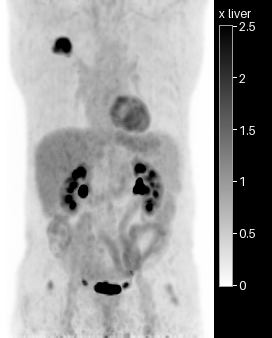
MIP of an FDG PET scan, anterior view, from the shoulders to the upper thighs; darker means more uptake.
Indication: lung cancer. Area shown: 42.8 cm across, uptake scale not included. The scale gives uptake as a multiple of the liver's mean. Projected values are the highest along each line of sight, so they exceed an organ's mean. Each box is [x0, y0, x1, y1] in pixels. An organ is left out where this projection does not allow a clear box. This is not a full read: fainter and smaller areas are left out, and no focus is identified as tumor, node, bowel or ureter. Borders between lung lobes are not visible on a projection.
Heart, [81, 82, 149, 133], peak uptake 1.9 times the liver's mean. Liver, [34, 124, 123, 215], projected value about 1.1 x the liver's mean. Spleen, [129, 130, 180, 195], projected value about 0.8 x the liver's mean. Left kidney [130, 159, 163, 218]: peak above 2.5 times the liver's mean, the top of the scale. Right kidney, [56, 162, 89, 215], peak above 2.5 times the liver's mean, the top of the scale. Urinary bladder, [91, 279, 124, 300], peak above 2.5 times the liver's mean, the top of the scale.
There is a focus of increased uptake in the right lung field, in or next to the right upper lobe (peak above 2.5 times the liver's mean, the top of the scale), at [51, 38, 71, 55].